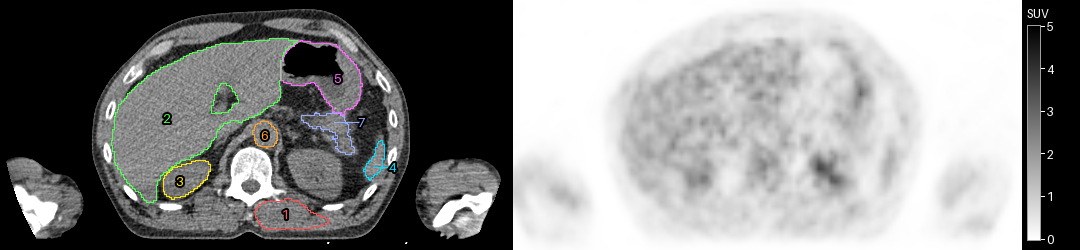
18F-FDG PET/CT, axial view; left: CT; right: PET, darker meaning more uptake.
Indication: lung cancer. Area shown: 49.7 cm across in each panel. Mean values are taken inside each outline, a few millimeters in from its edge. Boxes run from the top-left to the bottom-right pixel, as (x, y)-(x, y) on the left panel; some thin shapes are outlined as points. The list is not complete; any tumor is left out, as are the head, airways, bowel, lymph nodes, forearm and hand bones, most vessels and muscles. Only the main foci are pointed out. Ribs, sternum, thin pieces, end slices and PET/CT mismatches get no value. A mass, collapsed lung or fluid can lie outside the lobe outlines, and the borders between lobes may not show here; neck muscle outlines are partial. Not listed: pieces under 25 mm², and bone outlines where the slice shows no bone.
Abdomen.
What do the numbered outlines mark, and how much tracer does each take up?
1: left paraspinal muscles, mean SUV 0.8
2: liver, mean SUV 1.4
3: right kidney, mean SUV 1.7
4: spleen, mean SUV 1.4
5: stomach with its contents, mean SUV 1.0
6: aorta, mean SUV 1.3
7: pancreas
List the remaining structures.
Left adrenal: (288, 129)-(297, 140)
Right adrenal: (214, 135)-(227, 148)
Left kidney: (288, 149)-(342, 199); mean SUV 1.9
IVC: (217, 121)-(240, 137)
Portal or splenic vein: (215, 103)-(225, 112) and (218, 84)-(227, 94) and (321, 132)-(331, 140)
Right paraspinal muscles: (166, 200)-(243, 228); mean SUV 0.8
Left humerus: (434, 192)-(491, 226); mean SUV 0.3
Right humerus: (15, 186)-(56, 224); mean SUV 0.5
Vertebra: (226, 147)-(282, 205); mean SUV 1.6
Right ribs: (124, 67)-(140, 82) and (106, 101)-(114, 117) and (104, 143)-(110, 160) and (124, 186)-(136, 199) and (160, 204)-(180, 209)
Left ribs: (377, 72)-(390, 91) and (389, 110)-(396, 126) and (388, 147)-(396, 165) and (365, 184)-(376, 199) and (323, 204)-(342, 209)